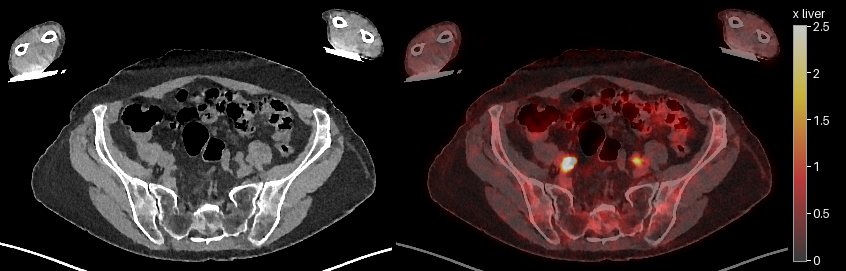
18F-FDG PET/CT, transverse slice; left: CT; right: fused PET/CT.
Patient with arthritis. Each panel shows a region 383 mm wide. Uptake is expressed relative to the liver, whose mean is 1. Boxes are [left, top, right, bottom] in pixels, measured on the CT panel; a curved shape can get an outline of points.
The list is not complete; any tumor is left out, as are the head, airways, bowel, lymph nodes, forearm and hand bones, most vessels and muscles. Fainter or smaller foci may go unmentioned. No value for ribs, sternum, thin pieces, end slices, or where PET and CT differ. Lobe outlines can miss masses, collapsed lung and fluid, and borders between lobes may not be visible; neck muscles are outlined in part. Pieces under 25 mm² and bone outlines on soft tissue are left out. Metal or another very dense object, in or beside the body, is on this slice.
The slice passes through the pelvis.
Right iliac artery at [163, 151, 169, 157]. Left iliac vein at [238, 163, 252, 174]. Right iliac vein: [160, 157, 169, 167]. The left deep back muscles are at [218, 240, 239, 248]. Right deep back muscles at [172, 239, 202, 248]. The left gluteus maximus is at [277, 200, 309, 234], mean uptake 0.2 times the liver's. Right gluteus maximus outline 89,188 97,189 111,200 146,242 130,238 116,227 93,204 87,193: mean uptake 0.2 times the liver's. Left gluteus medius, outline 337,142 340,143 340,157 336,167 322,184 296,205 283,210 292,185, mean uptake 0.2 times the liver's. The right gluteus medius is at outline 75,138 89,159 125,192 128,210 73,167 70,145, mean uptake 0.2 times the liver's. Right gluteus minimus: outline 89,120 92,123 92,144 108,170 96,164 87,151 86,123. The left iliacus is at outline 312,132 313,145 296,168 283,176 267,176 270,169 296,158 306,147. Left psoas [247, 143, 271, 167]: mean uptake 0.3 times the liver's. Right iliopsoas [106, 135, 162, 177]: mean uptake 0.2 times the liver's. The left ilium is at outline 314,108 323,108 329,114 330,146 292,180 284,194 276,226 261,244 254,244 250,241 250,234 259,210 257,202 262,187 268,180 289,176 310,153 316,138, mean uptake 0.5 times the liver's. The right ilium is at outline 99,104 106,107 103,133 107,150 125,173 146,182 147,192 155,200 158,214 155,227 161,242 151,241 136,224 124,184 96,150 93,108, mean uptake 0.5 times the liver's. The sacrum is at [150, 184, 260, 242], mean uptake 0.4 times the liver's.
Further areas of uptake in the abdomen or pelvis: [166, 157, 179, 170]; peak over 2.5 x liver, where the scale ends.